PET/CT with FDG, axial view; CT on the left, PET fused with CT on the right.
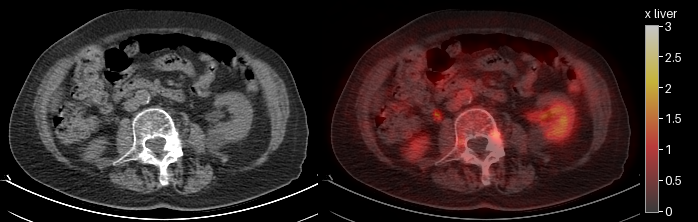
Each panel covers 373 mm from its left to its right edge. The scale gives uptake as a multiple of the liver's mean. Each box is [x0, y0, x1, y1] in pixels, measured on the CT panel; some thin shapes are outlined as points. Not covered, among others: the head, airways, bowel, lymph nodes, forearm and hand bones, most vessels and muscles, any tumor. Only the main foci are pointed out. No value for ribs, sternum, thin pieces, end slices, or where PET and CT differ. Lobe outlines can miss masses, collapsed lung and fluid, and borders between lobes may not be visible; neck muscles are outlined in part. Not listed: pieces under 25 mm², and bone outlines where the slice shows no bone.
Abdomen.
Left kidney [208, 92, 252, 141]: mean uptake 1.1 times the liver's. Right kidney: [85, 138, 106, 159]. Liver: [52, 93, 59, 109] and [57, 70, 63, 79]. Aorta: [135, 89, 150, 104]. Inferior vena cava at [124, 97, 140, 110]. The left deep back muscles are at [170, 160, 210, 193], mean uptake 0.3 times the liver's. Right deep back muscles [112, 166, 157, 192]: mean uptake 0.4 times the liver's. The left psoas is at [188, 124, 203, 150], mean uptake 0.3 times the liver's. The right psoas is at [117, 120, 131, 152], mean uptake 0.4 times the liver's. Vertebrae (parts of two levels), [114, 108, 182, 164] and outline 169,152 173,153 176,158 165,168 167,183 161,184 160,168 146,162 145,158 150,155 161,162, mean uptake 0.8 times the liver's.